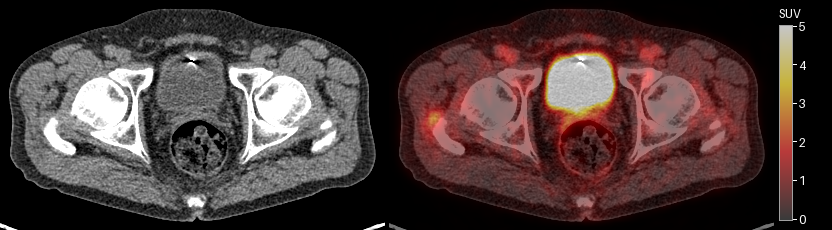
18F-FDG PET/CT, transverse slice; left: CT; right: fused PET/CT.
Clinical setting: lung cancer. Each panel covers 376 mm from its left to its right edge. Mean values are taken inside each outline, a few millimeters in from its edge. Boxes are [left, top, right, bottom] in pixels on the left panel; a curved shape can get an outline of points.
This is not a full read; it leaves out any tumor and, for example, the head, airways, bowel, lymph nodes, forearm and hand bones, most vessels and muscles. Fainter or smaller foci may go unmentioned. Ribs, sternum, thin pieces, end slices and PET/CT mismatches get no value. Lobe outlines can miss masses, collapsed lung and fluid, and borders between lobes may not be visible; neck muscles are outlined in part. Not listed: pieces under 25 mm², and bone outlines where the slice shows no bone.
The slice passes through the pelvis.
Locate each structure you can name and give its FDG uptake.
Outlined structures:
- Urinary bladder: [157, 53, 225, 109]; peak above SUV 5, the top of the scale
- Left femoral artery: [264, 46, 275, 54]
- Right femoral artery: [105, 46, 115, 56]
- Left femoral vein: [251, 47, 264, 63]
- Right external iliac or femoral vein: [116, 49, 130, 62]
- Left gluteus maximus: outline 347,141 355,144 355,160 341,173 302,180 236,202 217,200 220,189 254,167 293,158 315,157; SUVmean 0.5
- Right gluteus maximus: [33, 147, 170, 205]; SUVmean 0.5
- Right gluteus medius: [23, 101, 44, 137]; SUVmean 1.2
- Left iliopsoas: [276, 47, 312, 73]; SUVmean 0.7
- Right iliopsoas: [68, 50, 102, 71]; SUVmean 0.7
- Left hip bone around the acetabulum: outline 230,66 239,69 263,67 272,72 269,83 256,92 261,113 277,123 295,127 286,139 265,146 243,163 240,157 248,140 247,100 244,92 231,82 228,76; SUVmean 0.9
- Right hip bone around the acetabulum: [93, 67, 153, 157]; SUVmean 0.9
- Coccyx or lowest sacrum: [188, 197, 203, 205]
- Left femur: [254, 75, 313, 127] and [313, 117, 335, 151]; SUVmean 0.6
- Right femur: [43, 77, 127, 154]; SUVmean 0.6